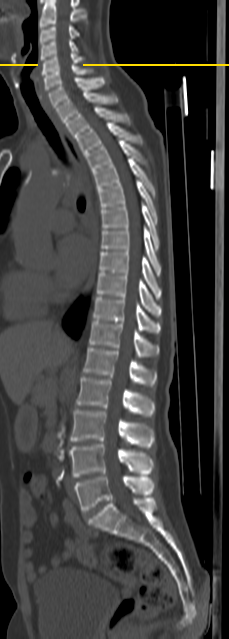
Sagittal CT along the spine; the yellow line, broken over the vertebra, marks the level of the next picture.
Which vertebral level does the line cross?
The line crosses the C5 vertebral body.
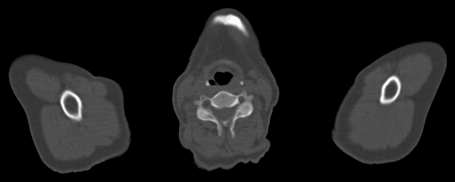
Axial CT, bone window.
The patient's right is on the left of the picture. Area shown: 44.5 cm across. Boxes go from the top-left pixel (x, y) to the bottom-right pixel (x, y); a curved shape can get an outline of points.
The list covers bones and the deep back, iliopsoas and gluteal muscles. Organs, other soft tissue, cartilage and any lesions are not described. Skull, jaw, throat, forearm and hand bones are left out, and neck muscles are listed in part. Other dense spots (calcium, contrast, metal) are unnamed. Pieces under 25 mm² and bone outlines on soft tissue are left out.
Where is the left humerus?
At (380, 74) to (401, 104).
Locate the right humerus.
At (59, 89) to (82, 121).
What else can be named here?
C5 vertebra: outline (222, 90) (234, 95) (244, 90) (246, 95) (252, 95) (252, 111) (247, 116) (236, 118) (233, 137) (229, 124) (236, 110) (246, 105) (244, 97) (239, 96) (235, 105) (221, 108) (211, 105) (208, 99) (194, 103) (200, 95) (210, 98) and (197, 110) to (221, 136)